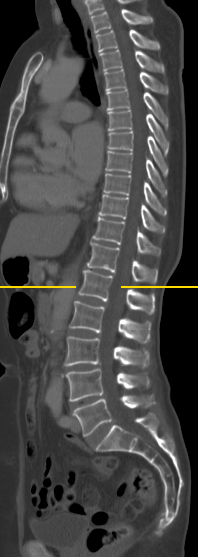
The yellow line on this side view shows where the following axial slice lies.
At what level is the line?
Level: L1.
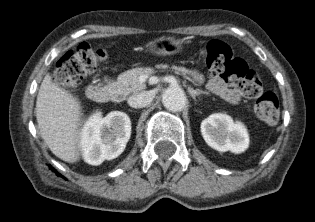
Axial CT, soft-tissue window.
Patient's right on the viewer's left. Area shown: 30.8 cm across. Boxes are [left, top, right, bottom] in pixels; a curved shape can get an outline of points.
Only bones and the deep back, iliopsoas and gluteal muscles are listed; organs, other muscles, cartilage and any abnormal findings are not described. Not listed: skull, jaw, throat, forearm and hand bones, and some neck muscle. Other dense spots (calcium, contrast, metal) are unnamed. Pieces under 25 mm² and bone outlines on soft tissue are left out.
[{"structure": "L1 vertebra", "location": "[140, 112, 190, 171]"}, {"structure": "left 8th rib", "location": "[254, 48, 266, 59]"}, {"structure": "left 9th rib", "location": "[276, 72, 283, 84]"}, {"structure": "left 10th rib", "location": "[284, 111, 289, 125]"}, {"structure": "left 11th rib", "location": "[262, 149, 273, 162]"}, {"structure": "left 12th rib", "location": "[216, 169, 230, 174]"}, {"structure": "right 8th rib", "location": "[45, 49, 55, 64]"}, {"structure": "right 9th rib", "location": "[31, 80, 36, 91]"}, {"structure": "right 10th rib", "location": "[30, 121, 35, 134]"}, {"structure": "right 11th rib", "location": "[51, 160, 64, 170]"}, {"structure": "right 12th rib", "location": "[108, 169, 121, 176]"}, {"structure": "left deep back muscles", "location": "[171, 166, 241, 194]"}, {"structure": "right deep back muscles", "location": "[87, 169, 159, 197]"}]